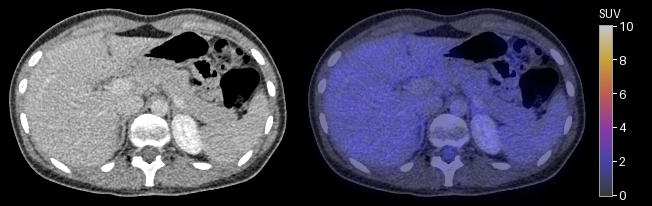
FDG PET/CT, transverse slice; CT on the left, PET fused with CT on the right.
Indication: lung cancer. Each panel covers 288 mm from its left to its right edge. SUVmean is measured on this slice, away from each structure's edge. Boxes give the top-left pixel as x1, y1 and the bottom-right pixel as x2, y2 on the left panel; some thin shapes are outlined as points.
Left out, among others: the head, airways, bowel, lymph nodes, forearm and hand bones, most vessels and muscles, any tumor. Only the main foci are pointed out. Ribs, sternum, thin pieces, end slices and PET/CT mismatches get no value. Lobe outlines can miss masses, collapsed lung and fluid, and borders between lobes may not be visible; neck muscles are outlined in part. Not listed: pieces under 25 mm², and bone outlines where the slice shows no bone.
Abdominal level.
Outlined structures:
- Left adrenal gland: x1=173 y1=107 x2=180 y2=115
- Right adrenal gland: x1=119 y1=116 x2=128 y2=141
- Left kidney: x1=172 y1=114 x2=201 y2=154; SUVmean 1.8
- Liver: x1=24 y1=33 x2=163 y2=167; SUVmean 1.8
- Pancreas: outline 150,65 169,65 186,71 189,84 202,101 231,110 234,115 226,113 212,120 195,117 184,109 186,104 181,98 172,97 160,83 139,77 138,68; SUVmean 1.5
- Spleen: x1=201 y1=90 x2=268 y2=163; SUVmean 1.6
- Stomach: x1=142 y1=30 x2=211 y2=67; SUVmean 0.4
- Aorta: x1=150 y1=99 x2=168 y2=115; SUVmean 1.6
- Inferior vena cava: x1=116 y1=96 x2=143 y2=117; SUVmean 1.5
- Portal and splenic vein: x1=106 y1=78 x2=131 y2=93 and x1=173 y1=98 x2=185 y2=109
- Left deep back muscles: x1=156 y1=162 x2=206 y2=186; SUVmean 0.7
- Right deep back muscles: x1=99 y1=165 x2=145 y2=186; SUVmean 0.7
- Vertebrae (parts of two levels): x1=135 y1=114 x2=163 y2=124 and x1=135 y1=138 x2=168 y2=146 and x1=134 y1=159 x2=161 y2=186
- Right ribs: x1=29 y1=51 x2=40 y2=66 and x1=19 y1=81 x2=26 y2=92 and x1=21 y1=114 x2=28 y2=132 and x1=52 y1=159 x2=69 y2=172 and x1=102 y1=164 x2=112 y2=170
- Left ribs: x1=252 y1=50 x2=263 y2=63 and x1=267 y1=82 x2=274 y2=95 and x1=266 y1=118 x2=271 y2=134 and x1=238 y1=151 x2=251 y2=164 and x1=193 y1=164 x2=209 y2=167